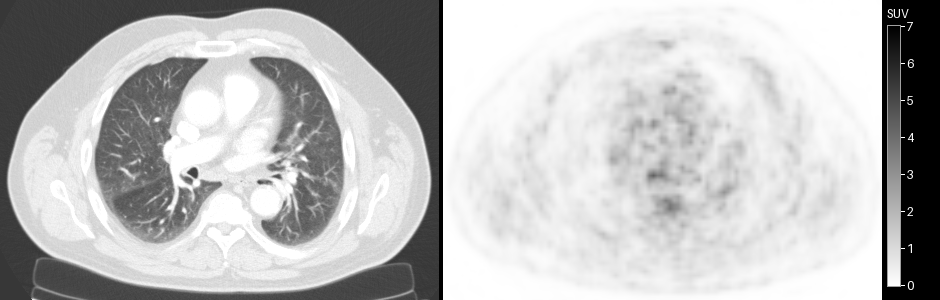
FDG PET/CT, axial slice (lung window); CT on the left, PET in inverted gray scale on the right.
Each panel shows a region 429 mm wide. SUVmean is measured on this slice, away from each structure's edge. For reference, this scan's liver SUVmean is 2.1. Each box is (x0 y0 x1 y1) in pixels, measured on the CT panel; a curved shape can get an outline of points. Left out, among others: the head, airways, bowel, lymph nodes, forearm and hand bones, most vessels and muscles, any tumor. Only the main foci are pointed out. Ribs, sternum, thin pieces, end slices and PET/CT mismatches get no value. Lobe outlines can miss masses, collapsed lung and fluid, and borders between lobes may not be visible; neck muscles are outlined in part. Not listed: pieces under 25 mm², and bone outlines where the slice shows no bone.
The slice passes through the chest.
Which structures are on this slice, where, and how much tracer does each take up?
Left lower lobe (261 172 342 245): SUVmean about 0.7, well below the liver. Right lower lobe (106 174 212 243): SUVmean about 0.6, well below the liver. Left upper lobe, (250 57 343 188), SUVmean about 0.5, well below the liver. Right upper lobe, (95 57 206 200), SUVmean about 0.5, well below the liver. Aorta, (184 91 220 123) and (250 187 280 216), SUVmean about 1.3, below the liver. Main pulmonary artery (224 75 255 123): SUVmean about 1.6, below the liver. The pulmonary artery is at (172 135 223 168), SUVmean about 1.5, below the liver. Left deep back muscles, (230 241 269 268), SUVmean about 0.8. Right deep back muscles (179 240 220 270): SUVmean about 0.7. The left scapula is at outline 384,174 388,178 386,192 375,203 367,225 359,232 360,225 367,217 376,184, SUVmean about 0.8. Right scapula outline 56,180 64,185 76,218 88,228 92,236 74,221 69,206 52,193 51,184: SUVmean about 0.9. Sternum at (195 41 235 56). The vertebrae (parts of two levels) are at (207 194 246 223) and (210 228 218 233) and (230 229 243 234) and outline 207,231 218,234 221,237 231,237 243,232 243,236 236,239 226,249 224,256 223,249 219,247 215,239 207,234, SUVmean about 2.5. Right ribs at (92 89 111 123) and (81 141 91 174) and outline 89,192 94,192 97,195 105,209 106,223 111,229 111,233 93,210 and (191 216 206 236). The left ribs are at outline 315,69 325,75 331,84 332,90 339,101 339,108 333,108 and (343 132 354 170) and (340 191 355 230) and outline 247,216 255,230 264,238 279,248 298,252 302,256 284,256 268,251 243,227.
There is a focus of increased uptake in the chest, near the midline (peak SUV 4.3 in this picture), at (205 170 222 179).